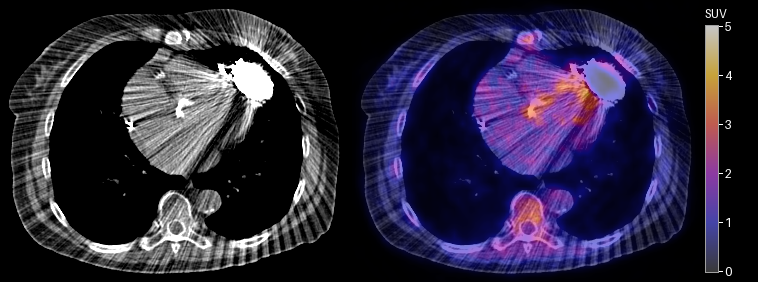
[18F]FDG PET/CT, transverse slice; CT on the left, PET fused with CT on the right.
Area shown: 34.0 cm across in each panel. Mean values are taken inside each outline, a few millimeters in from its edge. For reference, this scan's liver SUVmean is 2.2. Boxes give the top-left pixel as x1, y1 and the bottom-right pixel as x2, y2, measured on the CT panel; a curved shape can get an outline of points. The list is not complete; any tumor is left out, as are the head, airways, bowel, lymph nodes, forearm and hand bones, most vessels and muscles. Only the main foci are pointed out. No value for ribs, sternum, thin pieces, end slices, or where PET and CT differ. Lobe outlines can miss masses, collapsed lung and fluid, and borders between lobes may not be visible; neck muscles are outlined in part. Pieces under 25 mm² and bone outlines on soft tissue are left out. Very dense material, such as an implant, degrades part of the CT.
Chest.
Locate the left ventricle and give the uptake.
At x1=182 y1=89 x2=233 y2=136 and x1=241 y1=71 x2=263 y2=96; mean SUV 1.9, similar to the liver.
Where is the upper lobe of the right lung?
At x1=102 y1=43 x2=118 y2=51.
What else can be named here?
Aorta: x1=196 y1=189 x2=221 y2=213; mean SUV 1.5, below the liver
Right paraspinal muscles: x1=141 y1=245 x2=170 y2=260; mean SUV 1.6
Lower lobe of the right lung: x1=50 y1=126 x2=184 y2=244; mean SUV 0.3, well below the liver
Lower lobe of the left lung: x1=193 y1=114 x2=301 y2=239; mean SUV 0.4, well below the liver
Right ribs: x1=60 y1=60 x2=81 y2=87 and x1=45 y1=112 x2=53 y2=136 and x1=42 y1=158 x2=50 y2=177 and x1=51 y1=201 x2=66 y2=225 and x1=140 y1=237 x2=148 y2=246 and x1=90 y1=241 x2=135 y2=253
Middle lobe of the right lung: x1=51 y1=41 x2=156 y2=139; mean SUV 0.3, well below the liver
Upper lobe of the left lung: outline 222,44 260,55 283,78 298,113 270,119 248,136 254,111 273,96 274,83 270,72 260,62 239,57 230,63 217,63 216,68 193,51 207,51; mean SUV 0.5, well below the liver
Heart muscle: outline 237,74 240,75 240,91 245,97 255,97 256,95 260,95 264,91 264,88 267,88 267,96 258,103 257,107 253,111 252,117 250,118 250,122 247,124 246,130 240,136 236,137 235,139 230,140 229,142 222,142 221,135 226,134 233,127 234,121 237,118 240,117 242,112 244,111 244,97 242,96 241,92 236,90 230,90 229,88 217,88 215,91 212,92 212,94 209,97 207,97 204,100 202,100 201,102 197,102 196,100 191,99 190,94 192,94 196,89 200,88 202,84 206,83 211,78 216,77 217,78 224,78 225,80 230,80 231,78 235,77 and x1=245 y1=64 x2=267 y2=79; mean SUV 2.5, similar to the liver
Left paraspinal muscles: x1=181 y1=245 x2=216 y2=259; mean SUV 1.6
Left atrium: x1=148 y1=124 x2=210 y2=171; mean SUV 1.5, below the liver
Left ribs: x1=265 y1=55 x2=289 y2=77 and x1=296 y1=97 x2=306 y2=114 and x1=302 y1=137 x2=309 y2=156 and x1=293 y1=180 x2=304 y2=204 and x1=229 y1=234 x2=269 y2=247 and x1=204 y1=237 x2=211 y2=245
Vertebrae (parts of two levels): x1=144 y1=192 x2=207 y2=250 and x1=171 y1=243 x2=180 y2=251; mean SUV 2.5
Right atrium: x1=122 y1=68 x2=167 y2=143; mean SUV 1.5, below the liver
Right ventricle: x1=167 y1=58 x2=215 y2=94; mean SUV 1.5, below the liver